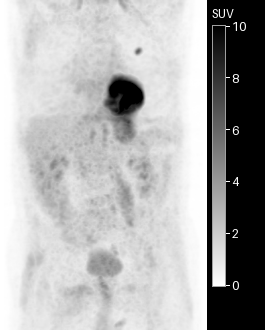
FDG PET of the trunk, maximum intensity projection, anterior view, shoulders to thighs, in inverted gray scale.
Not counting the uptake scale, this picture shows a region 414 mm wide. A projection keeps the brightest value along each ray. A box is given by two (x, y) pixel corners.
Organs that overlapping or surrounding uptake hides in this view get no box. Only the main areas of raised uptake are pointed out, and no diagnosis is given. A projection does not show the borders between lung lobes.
From top to bottom:
- Heart: (67, 70)-(147, 120); peak over SUV 10, where the scale ends
- Liver: (23, 110)-(114, 192); projected value about SUV 2.4
- Spleen: (119, 122)-(175, 153); projected value about SUV 2.0
- Left kidney: (119, 151)-(160, 203); peak SUV 4.8 in this picture
- Right kidney: (38, 149)-(74, 203); peak SUV 4.8 in this picture
- Urinary bladder: (85, 248)-(122, 284); peak SUV 4.8 in this picture
Focal uptake in the left lung field, in or next to the left upper lobe, at (134, 47)-(141, 55): peak SUV 6.2 in this picture. Focal uptake over the left iliopsoas, at (120, 188)-(130, 196): peak SUV 4.5 in this picture. There is a focus of increased uptake over the left iliopsoas (peak SUV 4.4 in this picture), at (122, 196)-(129, 203). A focus of increased uptake lies in the lower neck, left of the midline, at (117, 0)-(127, 11); peak SUV 3.9 in this picture. A focus of increased uptake lies in the lower neck, right of the midline, at (76, 0)-(82, 9); peak SUV 3.2 in this picture. Focal uptake in the lower neck, near the midline, at (96, 0)-(108, 5): peak SUV 3.1 in this picture.